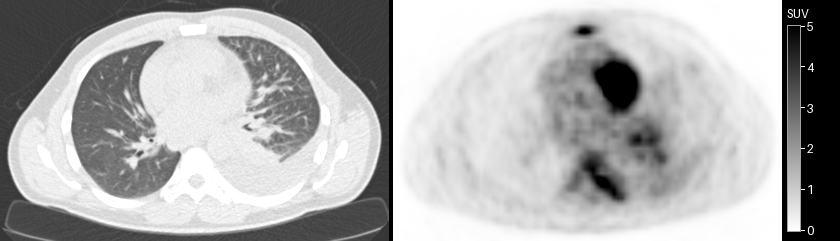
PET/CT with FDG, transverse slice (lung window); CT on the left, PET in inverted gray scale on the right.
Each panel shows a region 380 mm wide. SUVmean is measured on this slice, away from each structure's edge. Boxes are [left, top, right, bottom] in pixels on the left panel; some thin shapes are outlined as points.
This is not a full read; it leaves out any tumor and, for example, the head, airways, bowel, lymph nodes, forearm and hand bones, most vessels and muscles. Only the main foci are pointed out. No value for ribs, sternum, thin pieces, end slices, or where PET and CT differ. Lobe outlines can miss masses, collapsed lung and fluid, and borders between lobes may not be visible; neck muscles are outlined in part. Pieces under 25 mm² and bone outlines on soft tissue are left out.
The slice passes through the chest.
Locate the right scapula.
Outline 39,146 48,151 53,164 62,176 69,181 78,183 79,188 67,184 53,168 43,162 38,151.
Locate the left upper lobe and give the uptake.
At [217, 36, 315, 115] and [310, 122, 316, 136]; SUVmean 1.1.
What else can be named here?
Right middle lobe: [73, 51, 153, 130]; SUVmean 0.6
Left lower lobe: [251, 97, 318, 145]; SUVmean 1.3
Vertebrae (parts of two levels): outline 195,148 204,151 210,159 210,181 227,194 227,203 208,192 185,190 173,200 165,200 165,194 181,181 181,159 and [191, 194, 202, 201]; SUVmean 3.7
Right deep back muscles: [153, 196, 192, 218]; SUVmean 1.1
Left scapula: outline 342,141 345,141 347,145 345,154 334,163 332,172 326,181 314,188 314,184 327,175 336,150
Sternum: [179, 24, 206, 35]
Right atrium: [140, 60, 166, 105]; SUVmean 1.7
Right lower lobe: [71, 117, 179, 198]; SUVmean 0.8
Aorta: [167, 63, 199, 96] and [207, 134, 232, 159]; SUVmean 2.1
Right upper lobe: [122, 40, 163, 59]
Right ventricle: [182, 42, 224, 72]; SUVmean 2.8
Left ribs: [290, 50, 312, 78] and [322, 106, 329, 124] and [314, 142, 326, 162] and outline 216,170 232,188 251,197 278,196 300,187 289,198 276,204 234,201 214,182 213,173
Right ribs: [77, 56, 98, 82] and [62, 113, 70, 133] and [67, 147, 79, 170] and [161, 169, 180, 195] and [96, 191, 143, 207]
Left atrium: [162, 97, 216, 141]; SUVmean 2.1
Left deep back muscles: [200, 197, 239, 219]; SUVmean 1.2
Myocardium: [214, 73, 246, 99]; peak above SUV 5, the top of the scale
A focus of increased uptake lies in the chest, left of the midline, next to the left lower lobe, at [235, 125, 272, 163]; peak SUV 4.8 in this picture. There is a focus of increased uptake in the chest, left of the midline (peak SUV 3.3 in this picture), at [245, 153, 251, 158].